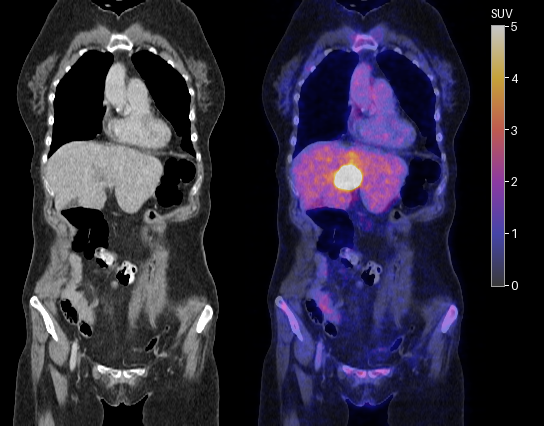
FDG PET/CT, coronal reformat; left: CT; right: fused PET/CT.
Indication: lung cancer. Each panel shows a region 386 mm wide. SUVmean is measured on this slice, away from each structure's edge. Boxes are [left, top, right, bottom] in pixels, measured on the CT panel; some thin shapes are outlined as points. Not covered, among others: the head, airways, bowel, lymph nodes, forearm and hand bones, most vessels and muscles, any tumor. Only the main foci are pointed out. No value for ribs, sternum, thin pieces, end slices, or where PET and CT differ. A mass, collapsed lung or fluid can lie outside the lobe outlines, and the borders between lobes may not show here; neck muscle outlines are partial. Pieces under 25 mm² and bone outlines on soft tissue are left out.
The plane lies in the front part of the trunk.
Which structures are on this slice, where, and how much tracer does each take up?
Anatomy and uptake:
- Gallbladder: [66, 197, 78, 207]
- Liver: [46, 141, 162, 213]; SUVmean about 2.1
- Left lower lobe: [181, 131, 194, 153]
- Right lower lobe: [50, 145, 59, 153]
- Right middle lobe: [51, 96, 101, 145]; SUVmean about 0.3
- Left upper lobe: [132, 51, 189, 136]; SUVmean about 0.3
- Right upper lobe: [55, 51, 112, 100]; SUVmean about 0.4
- Stomach: [144, 208, 158, 222]
- Myocardium: [140, 113, 172, 144]; SUVmean about 1.3
- Right atrium: [100, 99, 114, 136]; SUVmean about 1.2
- Left ventricle: [153, 124, 167, 138]
- Right ventricle: [114, 98, 163, 149]; SUVmean about 1.4
- Aorta: [104, 62, 126, 112]; SUVmean about 1.6
- Right external iliac or femoral artery: [70, 340, 76, 371]
- Right external iliac or femoral vein: [76, 351, 81, 365]
- Portal and splenic vein: [109, 182, 112, 187]
- Pulmonary artery: [126, 79, 147, 100]; SUVmean about 1.6
- Right gluteus minimus: [36, 312, 45, 339]
- Left iliopsoas: [182, 321, 197, 354]; SUVmean about 0.7
- Right iliopsoas: [50, 321, 69, 365]; SUVmean about 0.8
- Left ilium: [196, 304, 211, 331]; SUVmean about 1.6
- Left pubic bone near the pubic tubercle: [123, 368, 144, 378]
- Right ilium: outline 33,295 40,302 44,311 47,312 54,330 55,341 45,326 43,315 36,307 31,305 31,297; SUVmean about 1.5
- Right pubic bone: [97, 364, 120, 378]; SUVmean about 1.8
- Sternum: [108, 36, 131, 52]
- Right ribs: [79, 49, 85, 55] and [65, 66, 69, 70] and [54, 81, 58, 85] and [49, 94, 53, 100] and [48, 116, 52, 125] and [46, 137, 50, 144] and [43, 154, 45, 160] and [43, 178, 50, 192]
- Left ribs: [149, 47, 155, 52] and [168, 60, 174, 67] and [182, 75, 187, 80] and [189, 88, 193, 95] and [189, 109, 193, 119] and [191, 133, 195, 140] and [196, 152, 199, 159] and [193, 175, 200, 192]
There is increased uptake at [88, 163, 116, 190] (peak over SUV 5, where the scale ends).